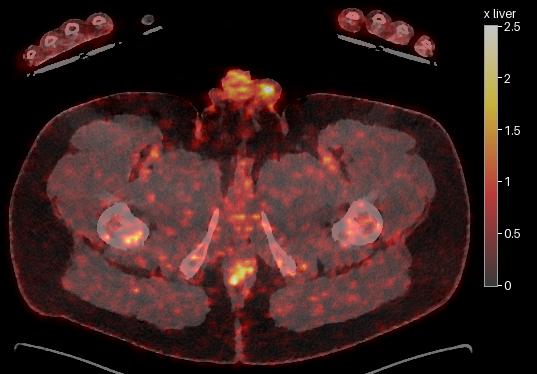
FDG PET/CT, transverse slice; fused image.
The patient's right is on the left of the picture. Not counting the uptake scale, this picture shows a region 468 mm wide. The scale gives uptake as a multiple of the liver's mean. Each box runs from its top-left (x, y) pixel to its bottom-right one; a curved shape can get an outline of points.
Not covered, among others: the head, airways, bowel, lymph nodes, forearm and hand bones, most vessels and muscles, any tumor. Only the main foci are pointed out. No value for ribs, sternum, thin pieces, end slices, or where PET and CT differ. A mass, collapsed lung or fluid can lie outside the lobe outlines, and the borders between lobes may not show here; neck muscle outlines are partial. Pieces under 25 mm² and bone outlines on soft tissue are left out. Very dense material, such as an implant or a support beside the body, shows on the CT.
Pelvic level.
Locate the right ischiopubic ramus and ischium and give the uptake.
Outline (216, 210) (217, 223) (203, 261) (194, 275) (185, 276) (181, 269) (182, 262) (201, 244); about 0.6 x liver.
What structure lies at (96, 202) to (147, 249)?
Right femur, about 0.6 x liver.
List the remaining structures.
Right gluteus maximus: (73, 251) to (206, 325); about 0.3 x liver
Left femur: (333, 197) to (382, 246); about 0.6 x liver
Left ischiopubic ramus and ischium: outline (262, 211) (266, 214) (276, 244) (295, 263) (295, 272) (284, 275) (277, 266) (262, 226); about 0.7 x liver
Left gluteus maximus: (273, 249) to (405, 327); about 0.3 x liver
There is increased uptake outside the named organs at (232, 276) to (236, 283) (peak above the display maximum of 2.5 x liver).